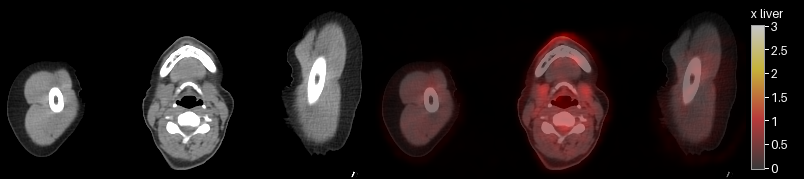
18F-FDG PET/CT, axial slice; CT on the left, PET fused with CT on the right.
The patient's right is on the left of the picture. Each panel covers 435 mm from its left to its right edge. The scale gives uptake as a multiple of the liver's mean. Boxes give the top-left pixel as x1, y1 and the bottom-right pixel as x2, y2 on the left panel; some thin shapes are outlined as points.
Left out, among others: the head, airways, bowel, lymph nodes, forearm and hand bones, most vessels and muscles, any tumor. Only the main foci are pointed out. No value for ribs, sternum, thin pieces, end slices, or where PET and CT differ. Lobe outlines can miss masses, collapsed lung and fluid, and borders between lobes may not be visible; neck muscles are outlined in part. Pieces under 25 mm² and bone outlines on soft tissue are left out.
Level of the middle cervical spine.
Anatomy and uptake:
Left humerus: x1=308 y1=57 x2=325 y2=101; mean uptake 0.3 times the liver's
Right humerus: x1=49 y1=87 x2=62 y2=111; mean uptake 0.3 times the liver's
Cervical vertebrae (parts of two levels): x1=179 y1=112 x2=198 y2=125 and x1=204 y1=116 x2=209 y2=121 and x1=167 y1=122 x2=183 y2=135 and x1=196 y1=125 x2=209 y2=132 and x1=183 y1=137 x2=188 y2=142